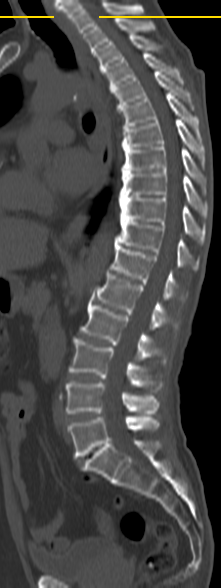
The yellow line on this side view shows where the following axial slice lies.
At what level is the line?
The line runs through the body of T1.
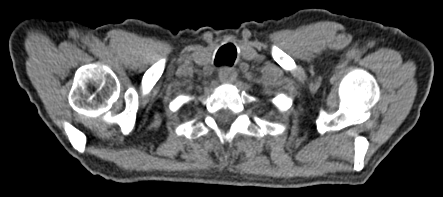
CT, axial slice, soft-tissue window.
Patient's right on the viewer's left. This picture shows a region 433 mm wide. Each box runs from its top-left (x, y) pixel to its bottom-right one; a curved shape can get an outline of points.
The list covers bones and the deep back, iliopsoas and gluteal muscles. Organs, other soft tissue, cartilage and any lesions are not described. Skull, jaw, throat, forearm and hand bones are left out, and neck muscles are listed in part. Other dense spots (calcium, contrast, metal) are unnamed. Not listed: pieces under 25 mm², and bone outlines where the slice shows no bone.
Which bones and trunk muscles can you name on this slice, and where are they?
Part of C7: (216, 85) to (236, 92). T1 vertebra: (207, 93) to (242, 112) and (230, 123) to (239, 141) and (208, 123) to (218, 135). Part of T2 at (236, 116) to (262, 136) and (187, 123) to (207, 138) and (205, 117) to (213, 124). The left 1st rib is at (272, 95) to (291, 110). Left 2nd rib: (253, 118) to (283, 134). Right 1st rib at (169, 97) to (189, 111). Right 2nd rib: (176, 121) to (193, 133). The left clavicle is at (271, 47) to (295, 71). Right clavicle: (142, 59) to (165, 94). Left humerus at (338, 69) to (379, 111). Right humerus: (68, 64) to (119, 118). Left scapula at (317, 104) to (370, 132) and (354, 136) to (368, 170). Right scapula: (97, 89) to (138, 133) and (64, 122) to (85, 152). The left deep back muscles are at (232, 135) to (261, 164). Right deep back muscles: (190, 134) to (220, 161).